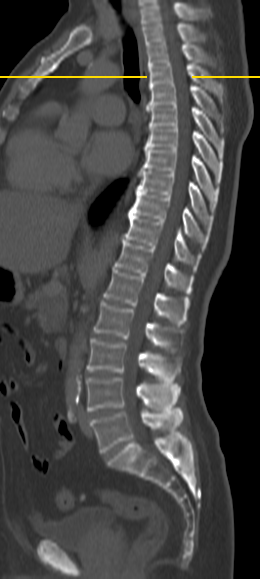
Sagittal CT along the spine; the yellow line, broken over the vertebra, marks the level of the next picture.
Level: T4.
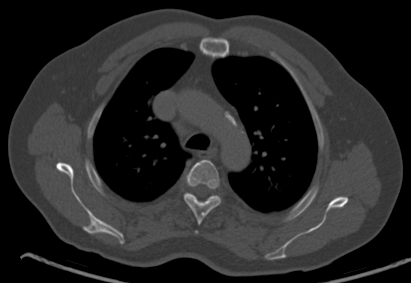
Transverse CT slice, bone window.
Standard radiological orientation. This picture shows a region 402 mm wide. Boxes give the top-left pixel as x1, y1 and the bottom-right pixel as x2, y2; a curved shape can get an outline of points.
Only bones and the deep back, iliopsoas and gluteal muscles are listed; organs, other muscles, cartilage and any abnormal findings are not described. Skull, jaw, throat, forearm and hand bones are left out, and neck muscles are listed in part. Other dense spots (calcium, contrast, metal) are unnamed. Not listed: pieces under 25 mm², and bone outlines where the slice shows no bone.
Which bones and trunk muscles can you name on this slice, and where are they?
Structures:
- T4 vertebra: x1=188 y1=160 x2=219 y2=188 and x1=183 y1=193 x2=221 y2=223
- Left 3rd rib: outline 276,55 293,69 296,79 315,109 322,132 321,149 316,124 312,119 305,95 294,76 275,57
- Left 4th rib: outline 314,187 316,187 315,196 310,203 298,216 285,220 291,210
- Right 3rd rib: x1=88 y1=106 x2=102 y2=137
- Right 4th rib: x1=86 y1=161 x2=104 y2=196
- Sternum: x1=200 y1=37 x2=228 y2=57
- Left scapula: outline 339,196 346,197 346,203 341,207 331,208 318,227 292,240 285,249 284,257 266,257 296,235 317,225 322,220 328,204
- Right scapula: outline 58,162 70,165 75,193 96,217 122,234 122,242 111,234 91,233 84,229 89,223 89,216 73,194 69,177 57,169
- Left deep back muscles: x1=205 y1=210 x2=238 y2=234
- Right deep back muscles: x1=160 y1=206 x2=193 y2=231